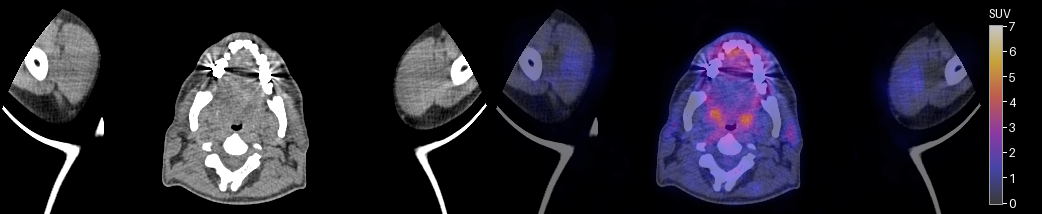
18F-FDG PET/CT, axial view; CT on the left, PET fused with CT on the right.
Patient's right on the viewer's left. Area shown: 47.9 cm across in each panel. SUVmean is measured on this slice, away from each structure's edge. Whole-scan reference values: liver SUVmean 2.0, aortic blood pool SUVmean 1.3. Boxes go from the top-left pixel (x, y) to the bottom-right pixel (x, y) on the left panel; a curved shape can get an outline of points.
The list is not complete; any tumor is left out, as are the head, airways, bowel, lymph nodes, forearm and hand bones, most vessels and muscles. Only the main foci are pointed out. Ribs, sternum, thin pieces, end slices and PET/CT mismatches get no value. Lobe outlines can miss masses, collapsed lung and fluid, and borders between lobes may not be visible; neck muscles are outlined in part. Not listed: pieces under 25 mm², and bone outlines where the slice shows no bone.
Level of the upper cervical spine.
Structures:
- Left humerus: (451, 57) to (472, 84); SUVmean about 0.8
- Right humerus: (26, 48) to (47, 80); SUVmean about 0.7
- Cervical vertebrae (parts of two levels): (224, 134) to (247, 153) and (202, 143) to (210, 150) and (254, 143) to (260, 148) and (208, 154) to (260, 190) and (205, 156) to (210, 165); SUVmean about 1.8
Focal uptake at the level of the upper neck, near the midline, in front of the spine, at (214, 106) to (234, 135): peak SUV 4.6 in this picture. Focal uptake at the level of the upper neck, left of the midline, in front of the spine, at (242, 112) to (260, 128): peak SUV 4.5 in this picture. Focal uptake at the level of the upper neck, over 4 cm in front of the spine, near the midline, at (221, 45) to (263, 68): peak SUV 3.8 in this picture. A focus of increased uptake lies at the level of the upper neck, right of the midline, in front of the spine, at (211, 97) to (217, 101); peak SUV 3.0 in this picture.